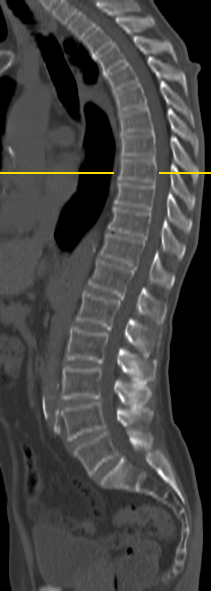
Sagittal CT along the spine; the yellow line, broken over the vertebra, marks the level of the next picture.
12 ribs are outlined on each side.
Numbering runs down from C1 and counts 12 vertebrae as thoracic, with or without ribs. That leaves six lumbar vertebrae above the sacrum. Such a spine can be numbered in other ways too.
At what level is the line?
The line runs through the body of T9.
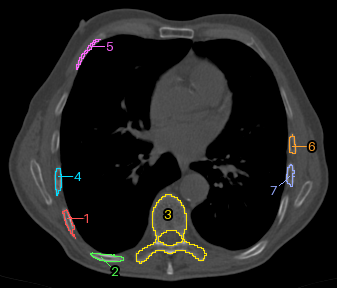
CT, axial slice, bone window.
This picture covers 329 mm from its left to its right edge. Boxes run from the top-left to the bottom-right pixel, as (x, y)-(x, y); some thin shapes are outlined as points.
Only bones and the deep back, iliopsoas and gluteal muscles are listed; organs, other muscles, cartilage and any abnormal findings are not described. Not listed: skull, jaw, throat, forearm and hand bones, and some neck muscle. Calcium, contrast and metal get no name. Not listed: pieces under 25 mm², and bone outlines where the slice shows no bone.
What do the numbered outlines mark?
1: right rib 8
2: right rib 9
3: T9
4: right rib 7
5: right rib 4
6: left rib 6
7: left rib 7
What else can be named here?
Part of T8: (167, 262)-(172, 273)
Left rib 4: (247, 39)-(265, 58)
Left rib 5: (281, 90)-(292, 118)
Left rib 8: (278, 196)-(288, 224)
Left rib 9: (235, 242)-(265, 258)
Right rib 5: (55, 94)-(66, 115)
Right rib 6: (52, 133)-(58, 152)
Sternum: (159, 26)-(193, 37)
Left scapula: (295, 181)-(311, 205)
Right scapula: outline (32, 160) (40, 168) (44, 187) (51, 199) (50, 203) (45, 200) (33, 178) (30, 170)
Left paraspinal muscles: (175, 254)-(218, 269)
Right paraspinal muscles: (138, 254)-(164, 270)